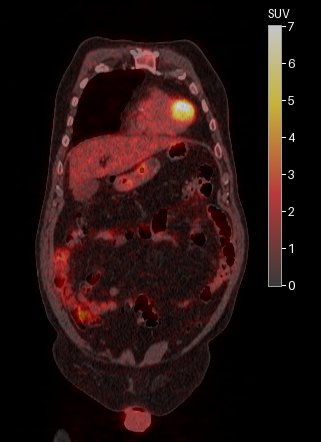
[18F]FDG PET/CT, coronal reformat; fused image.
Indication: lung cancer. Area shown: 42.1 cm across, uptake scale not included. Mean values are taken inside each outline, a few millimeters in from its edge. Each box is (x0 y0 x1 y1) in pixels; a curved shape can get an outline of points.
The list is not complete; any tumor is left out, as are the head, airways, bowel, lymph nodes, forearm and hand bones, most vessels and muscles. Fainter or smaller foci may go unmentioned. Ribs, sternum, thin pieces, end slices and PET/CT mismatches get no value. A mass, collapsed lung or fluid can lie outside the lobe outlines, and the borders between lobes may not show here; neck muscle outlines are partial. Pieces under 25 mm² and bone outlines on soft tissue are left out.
The plane lies in the front part of the trunk.
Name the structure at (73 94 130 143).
Right middle lobe, SUVmean 0.3.
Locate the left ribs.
At (190 84 197 93) and (202 99 206 111) and (210 120 214 130) and (214 142 220 156).
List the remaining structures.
Right ventricle: (136 88 186 134); SUVmean 1.8
Stomach: (114 157 159 190) and (165 140 187 160); SUVmean 1.6
Right upper lobe: (83 71 143 96); SUVmean 0.3
Myocardium: (176 103 192 124); peak above SUV 7, the top of the scale
Sternum: (133 49 155 72)
Liver: (69 135 180 188); SUVmean 1.9
Right ribs: (95 64 106 72) and (80 79 86 87) and (71 97 76 106) and (67 116 72 124) and (62 137 68 145) and (57 161 61 171)
Gallbladder: (73 178 98 199); SUVmean 1.2